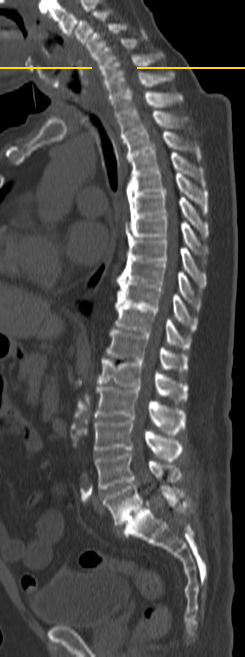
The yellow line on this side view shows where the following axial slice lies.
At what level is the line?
The line runs through the body of C6.
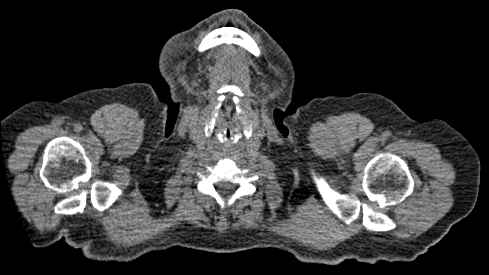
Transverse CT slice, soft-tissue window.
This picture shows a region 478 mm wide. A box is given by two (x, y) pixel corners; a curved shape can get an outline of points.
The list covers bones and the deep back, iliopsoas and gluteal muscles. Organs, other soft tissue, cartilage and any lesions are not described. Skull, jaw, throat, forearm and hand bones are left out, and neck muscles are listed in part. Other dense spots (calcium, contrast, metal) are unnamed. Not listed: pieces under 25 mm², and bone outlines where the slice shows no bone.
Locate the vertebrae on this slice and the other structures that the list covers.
[{"structure": "part of C5", "location": "(218, 159)-(233, 163)"}, {"structure": "C6", "location": "(197, 162)-(257, 206)"}, {"structure": "left clavicle", "location": "(315, 177)-(360, 222)"}, {"structure": "right clavicle", "location": "(90, 182)-(121, 209)"}, {"structure": "left humerus", "location": "(362, 153)-(413, 208)"}, {"structure": "right humerus", "location": "(40, 137)-(91, 193)"}, {"structure": "left scapula", "location": "(360, 200)-(393, 231)"}, {"structure": "right scapula", "location": "(54, 189)-(88, 214)"}, {"structure": "left paraspinal muscles (part)", "location": "(231, 196)-(260, 223)"}, {"structure": "right paraspinal muscles (part)", "location": "(180, 192)-(213, 218)"}]